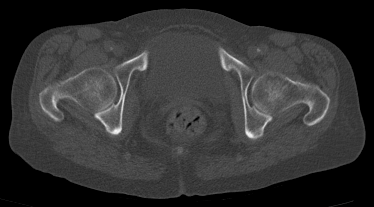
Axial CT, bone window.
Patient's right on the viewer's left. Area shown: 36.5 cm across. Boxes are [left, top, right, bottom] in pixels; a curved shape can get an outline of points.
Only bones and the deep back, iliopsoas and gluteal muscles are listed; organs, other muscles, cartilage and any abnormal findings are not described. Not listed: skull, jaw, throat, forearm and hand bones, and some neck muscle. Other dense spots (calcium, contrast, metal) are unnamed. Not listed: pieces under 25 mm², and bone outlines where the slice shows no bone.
The slice passes through the pelvis.
The left acetabulum, superior pubic ramus and ischium are at outline 217,47 253,70 247,96 272,113 272,120 264,127 261,138 251,140 246,137 239,76 220,66. The right acetabulum, superior pubic ramus and ischium are at outline 145,50 149,51 149,64 130,77 122,108 121,132 110,135 94,117 94,111 116,101 120,95 114,67. The left femur is at [252, 71, 330, 125]. The right femur is at [38, 67, 116, 121]. Left gluteus maximus: [199, 127, 319, 178]. Right gluteus maximus: [40, 121, 159, 178]. Left iliopsoas at [265, 50, 296, 73]. Right iliopsoas: [83, 45, 107, 63].